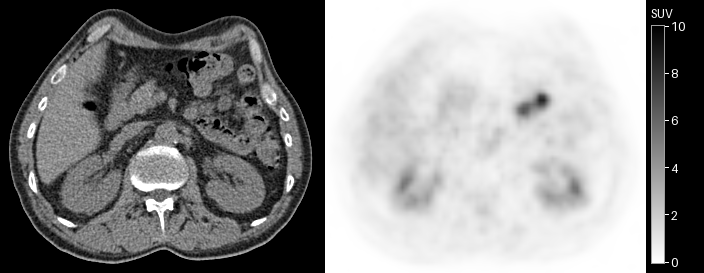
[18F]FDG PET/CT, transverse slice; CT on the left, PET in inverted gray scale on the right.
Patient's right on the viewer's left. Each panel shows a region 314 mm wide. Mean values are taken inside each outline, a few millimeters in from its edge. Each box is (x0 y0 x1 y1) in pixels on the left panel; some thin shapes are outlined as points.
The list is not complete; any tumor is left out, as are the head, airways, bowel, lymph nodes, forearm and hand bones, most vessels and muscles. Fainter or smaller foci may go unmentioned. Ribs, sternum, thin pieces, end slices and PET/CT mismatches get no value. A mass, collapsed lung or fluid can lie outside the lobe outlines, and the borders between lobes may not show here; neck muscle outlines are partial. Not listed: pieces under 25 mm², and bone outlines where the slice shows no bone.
Abdomen.
[{"structure": "left kidney", "location": "(206 154 265 212)", "uptake": "mean SUV 3.1"}, {"structure": "right kidney", "location": "(61 154 120 212)", "uptake": "mean SUV 3.1"}, {"structure": "liver", "location": "(36 43 105 182)", "uptake": "mean SUV 1.9"}, {"structure": "pancreas", "location": "(124 82 154 116)", "uptake": "mean SUV 2.0"}, {"structure": "stomach with its contents", "location": "(124 68 139 84)"}, {"structure": "aorta", "location": "(155 123 177 144)", "uptake": "mean SUV 1.6"}, {"structure": "IVC", "location": "(123 122 143 138)"}, {"structure": "left paraspinal muscles", "location": "(169 211 234 247)", "uptake": "mean SUV 0.8"}, {"structure": "right paraspinal muscles", "location": "(81 214 159 249)", "uptake": "mean SUV 0.8"}, {"structure": "left psoas muscle", "location": "(187 165 200 199)"}, {"structure": "right psoas muscle", "location": "(120 179 132 204)"}, {"structure": "vertebrae (parts of two levels)", "location": "(138 147 180 158) and (132 177 179 190) and (146 199 172 227)"}, {"structure": "right ribs", "location": "(52 70 65 82) and (40 97 46 109) and (27 123 34 136) and (29 171 35 192) and (58 217 74 226)"}, {"structure": "left ribs", "location": "(267 94 276 102) and (280 108 288 119) and (284 134 291 146) and (287 176 293 190) and (252 217 265 224)"}]
Increased uptake in or close to the left kidney lies at (244 179 255 195); SUV up to 5.4 here. On PET there is increased uptake at (74 174 86 191), in or next to the right kidney (SUV up to 5.2 here).
There is also increased uptake at (192 93 224 116) (SUV up to 8.6 here), outside the named organs.